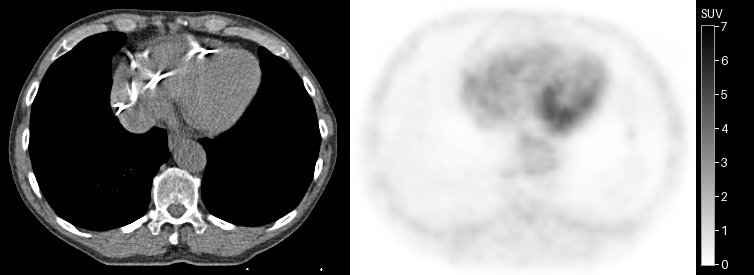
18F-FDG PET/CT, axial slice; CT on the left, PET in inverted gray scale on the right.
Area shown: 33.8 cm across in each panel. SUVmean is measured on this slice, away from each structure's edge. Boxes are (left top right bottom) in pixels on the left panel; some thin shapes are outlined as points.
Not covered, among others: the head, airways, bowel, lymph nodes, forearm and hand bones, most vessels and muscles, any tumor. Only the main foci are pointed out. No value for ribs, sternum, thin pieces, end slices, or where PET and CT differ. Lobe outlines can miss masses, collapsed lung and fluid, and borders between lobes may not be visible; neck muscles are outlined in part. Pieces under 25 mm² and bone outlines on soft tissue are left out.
Chest.
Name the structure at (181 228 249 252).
Left paraspinal muscles, mean SUV 0.8.
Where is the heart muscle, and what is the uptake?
At (182 51 262 132); mean SUV 3.1.
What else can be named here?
Left ventricle: (204 60 255 112); mean SUV 2.4
Right ventricle: (136 42 240 99); mean SUV 1.9
Aorta: (173 139 206 170); mean SUV 1.5
Right paraspinal muscles: (109 228 169 252); mean SUV 0.7
Lower lobe of the right lung: (29 113 168 229); mean SUV 0.3
Middle lobe of the right lung: (30 33 125 141); mean SUV 0.3
Lower lobe of the left lung: (202 88 320 224); mean SUV 0.3
Left ribs: (304 76 314 95) and (319 119 326 136) and (315 159 322 178) and (270 211 295 229) and (208 216 234 229)
Upper lobe of the left lung: (258 47 303 99); mean SUV 0.3
IVC: (122 110 154 132); mean SUV 1.3
Right atrium: (113 76 168 116); mean SUV 2.1
Right ribs: (53 46 66 58) and (27 82 38 104) and (22 128 28 149) and (29 171 40 196) and (121 210 153 232) and (56 217 89 236)
Vertebrae (parts of two levels): (149 168 206 233) and (170 234 177 243); mean SUV 0.8